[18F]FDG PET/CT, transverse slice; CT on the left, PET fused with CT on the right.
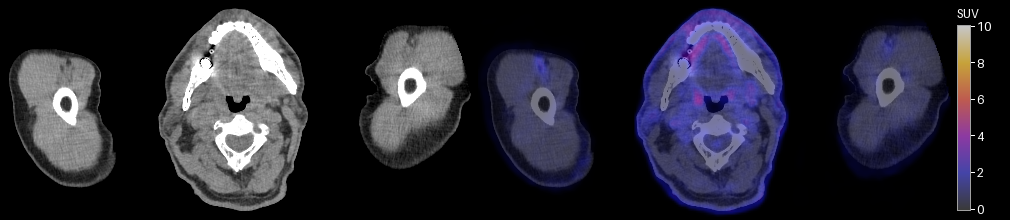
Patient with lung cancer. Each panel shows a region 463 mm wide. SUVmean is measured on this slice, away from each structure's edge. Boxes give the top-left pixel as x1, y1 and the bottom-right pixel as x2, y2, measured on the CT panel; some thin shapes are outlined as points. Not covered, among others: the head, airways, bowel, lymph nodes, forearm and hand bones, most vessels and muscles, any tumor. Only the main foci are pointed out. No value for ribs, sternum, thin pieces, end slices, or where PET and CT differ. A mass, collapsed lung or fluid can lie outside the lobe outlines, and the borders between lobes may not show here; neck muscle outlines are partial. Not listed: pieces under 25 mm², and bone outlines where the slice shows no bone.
Level of the upper cervical spine.
[{"structure": "left humerus", "location": "x1=398 y1=67 x2=425 y2=106", "uptake": "SUVmean 0.2"}, {"structure": "right humerus", "location": "x1=53 y1=87 x2=77 y2=125", "uptake": "SUVmean 0.3"}, {"structure": "cervical vertebra", "location": "x1=214 y1=115 x2=267 y2=170", "uptake": "SUVmean 0.9"}]
A focus of increased uptake lies at the level of the upper neck, right of the midline, in front of the spine, at x1=217 y1=94 x2=223 y2=103; peak SUV 4.1 in this picture. There is a focus of increased uptake at the level of the upper neck, over 4 cm in front of the spine (peak SUV 3.9 in this picture), at x1=210 y1=41 x2=225 y2=58.